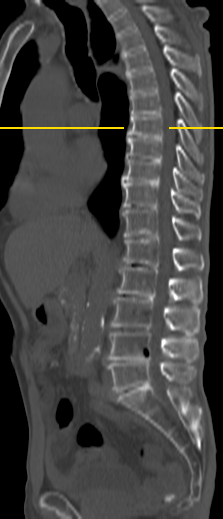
Sagittal CT along the spine; the yellow line, broken over the vertebra, marks the level of the next picture.
The slice is at T8.
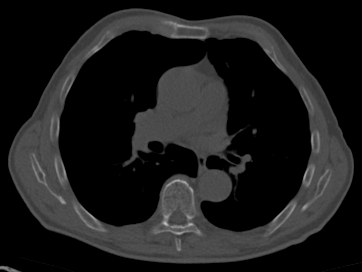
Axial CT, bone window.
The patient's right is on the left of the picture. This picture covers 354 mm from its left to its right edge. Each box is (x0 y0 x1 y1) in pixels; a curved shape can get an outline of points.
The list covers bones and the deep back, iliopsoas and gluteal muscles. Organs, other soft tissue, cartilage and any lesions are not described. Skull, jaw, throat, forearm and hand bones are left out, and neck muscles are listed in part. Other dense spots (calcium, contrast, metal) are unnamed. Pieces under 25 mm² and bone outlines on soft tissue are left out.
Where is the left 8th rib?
Outline 290,203 295,203 295,205 289,216 274,231 264,236 270,227 270,223.
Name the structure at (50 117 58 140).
Right 6th rib.
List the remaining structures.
Left 6th rib: (312 132 318 153)
Left 7th rib: (302 166 314 187)
Left 4th rib: (265 47 286 73)
Right deep back muscles: (141 234 172 248)
Right 7th rib: (55 157 67 185)
Right 4th rib: (85 38 109 57)
Left scapula: (302 170 330 209)
T8 vertebra: (148 180 203 237)
Right scapula: outline 32,154 43,171 49,188 61,196 65,203 62,203 37,179 30,159
Right 8th rib: outline 75,204 80,204 106,231 88,227 76,211
Left 5th rib: (301 88 312 114)
Part of T7: (175 238 180 250)
Sternum: (171 23 207 38)
Right 5th rib: (59 75 74 99)
Left deep back muscles: (184 235 223 251)